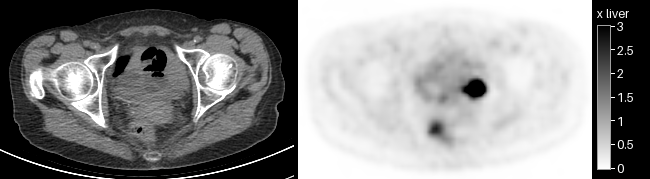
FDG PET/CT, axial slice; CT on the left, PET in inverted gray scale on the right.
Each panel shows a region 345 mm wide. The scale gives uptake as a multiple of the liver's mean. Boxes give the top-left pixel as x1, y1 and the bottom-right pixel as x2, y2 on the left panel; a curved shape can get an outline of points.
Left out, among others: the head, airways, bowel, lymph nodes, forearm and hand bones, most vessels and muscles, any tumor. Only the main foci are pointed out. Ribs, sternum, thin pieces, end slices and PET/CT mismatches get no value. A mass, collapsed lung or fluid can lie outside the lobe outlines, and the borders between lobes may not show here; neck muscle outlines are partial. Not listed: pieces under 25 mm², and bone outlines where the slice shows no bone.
Pelvis.
Left external iliac or femoral artery at x1=193 y1=36 x2=201 y2=42. Right femoral artery at x1=84 y1=41 x2=90 y2=46. Left external iliac or femoral vein at x1=187 y1=41 x2=194 y2=47. Right femoral vein at x1=91 y1=43 x2=100 y2=50. Left gluteus maximus outline 256,91 260,91 261,96 251,121 245,127 197,150 180,155 174,152 180,143: about 0.3 x liver. The right gluteus maximus is at outline 41,104 121,144 129,151 130,156 122,158 52,133 44,124 39,108, about 0.3 x liver. The left gluteus medius is at x1=255 y1=49 x2=264 y2=72 and x1=253 y1=76 x2=262 y2=89. The right gluteus medius is at x1=24 y1=57 x2=34 y2=77. Left gluteus minimus at x1=242 y1=43 x2=252 y2=83. Left iliopsoas muscle x1=202 y1=33 x2=226 y2=51: about 0.4 x liver. The right iliopsoas muscle is at x1=65 y1=42 x2=85 y2=56, about 0.5 x liver. Left pelvic bone around the acetabulum outline 177,47 184,50 199,49 208,53 209,59 205,67 199,70 200,78 217,86 232,87 230,92 208,107 196,120 196,82 188,66 179,57: about 0.4 x liver. Right pelvic bone around the acetabulum, outline 114,47 114,60 105,69 101,84 103,127 73,106 72,102 87,94 95,82 95,75 84,61, about 0.5 x liver. The left femur is at x1=202 y1=53 x2=237 y2=90, about 0.1 x liver. Right femur x1=30 y1=62 x2=92 y2=101: about 0.2 x liver.
There is also increased uptake at x1=133 y1=124 x2=142 y2=133 (up to 2.7 x liver), outside the named organs. Uptake is also increased at x1=163 y1=79 x2=188 y2=98 (peak above the display maximum of 3 x liver).